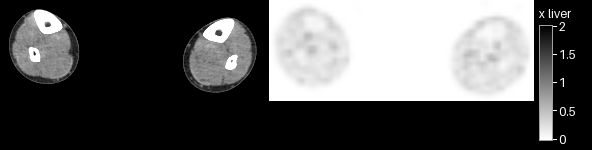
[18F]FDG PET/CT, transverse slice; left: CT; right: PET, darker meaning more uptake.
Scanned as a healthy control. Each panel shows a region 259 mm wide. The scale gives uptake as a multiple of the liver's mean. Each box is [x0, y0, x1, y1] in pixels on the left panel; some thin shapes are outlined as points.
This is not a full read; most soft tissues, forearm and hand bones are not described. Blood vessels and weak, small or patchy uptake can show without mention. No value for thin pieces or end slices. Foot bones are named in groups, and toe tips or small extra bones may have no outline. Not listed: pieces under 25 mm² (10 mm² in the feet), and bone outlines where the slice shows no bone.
The slice passes through the lower legs.
Anatomy and uptake:
Left fibula: [225, 55, 237, 69]
Right fibula: [29, 47, 39, 62]
Left tibia: [203, 18, 233, 42]; mean uptake 0.1 times the liver's
Right tibia: [34, 10, 61, 34]; mean uptake 0.1 times the liver's